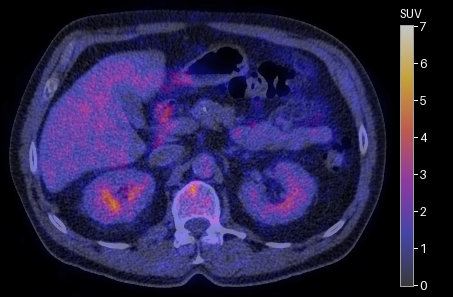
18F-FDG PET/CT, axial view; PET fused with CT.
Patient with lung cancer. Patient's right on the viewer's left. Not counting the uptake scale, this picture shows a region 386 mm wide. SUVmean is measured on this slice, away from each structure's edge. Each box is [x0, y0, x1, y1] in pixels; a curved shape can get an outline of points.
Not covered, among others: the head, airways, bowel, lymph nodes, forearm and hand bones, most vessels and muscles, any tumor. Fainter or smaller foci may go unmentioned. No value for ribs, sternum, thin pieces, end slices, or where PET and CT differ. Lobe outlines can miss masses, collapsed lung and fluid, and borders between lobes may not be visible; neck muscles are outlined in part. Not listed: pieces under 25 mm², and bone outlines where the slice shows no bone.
Abdominal level.
The left adrenal gland is at [225, 146, 240, 154]. Gallbladder at [124, 100, 141, 120]. Left kidney, [238, 163, 315, 223], SUVmean 2.0. Right kidney [82, 169, 154, 223]: SUVmean 2.4. Liver, [39, 49, 164, 192], SUVmean 1.9. Pancreas, [192, 100, 240, 128], SUVmean 1.0. Stomach [179, 44, 248, 86]: SUVmean 0.7. Aorta [192, 153, 215, 177]: SUVmean 1.8. Inferior vena cava, [149, 144, 181, 165], SUVmean 0.9. Portal and splenic vein, [165, 118, 197, 134] and [205, 121, 221, 131], SUVmean 1.4. Left deep back muscles [209, 238, 285, 273]: SUVmean 0.8. Right deep back muscles [108, 243, 191, 273]: SUVmean 0.9. The vertebrae (parts of two levels) are at [172, 181, 244, 246] and [182, 235, 194, 243] and [201, 235, 214, 243] and [193, 254, 201, 263], SUVmean 2.1. Right ribs: [44, 80, 55, 97] and [30, 143, 35, 172] and [48, 215, 66, 233] and [99, 241, 129, 248]. Left ribs at [359, 126, 366, 154] and [322, 221, 343, 237] and [265, 243, 289, 246].
On PET there is increased uptake at [105, 193, 118, 208], in or next to the right kidney (peak SUV 4.9 in this picture).